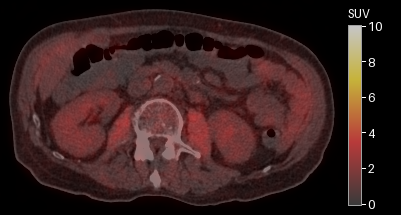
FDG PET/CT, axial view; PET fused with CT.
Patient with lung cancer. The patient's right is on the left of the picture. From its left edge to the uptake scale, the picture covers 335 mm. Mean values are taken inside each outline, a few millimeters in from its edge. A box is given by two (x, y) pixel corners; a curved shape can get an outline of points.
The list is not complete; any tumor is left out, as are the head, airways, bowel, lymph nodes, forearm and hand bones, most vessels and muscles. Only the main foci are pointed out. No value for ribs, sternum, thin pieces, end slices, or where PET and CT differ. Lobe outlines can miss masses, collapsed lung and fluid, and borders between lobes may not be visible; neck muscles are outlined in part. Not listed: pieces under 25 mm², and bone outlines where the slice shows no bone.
Abdomen.
On this slice:
Gallbladder: (98, 37)-(106, 41)
Left kidney: (210, 111)-(254, 161); SUVmean 1.8
Right kidney: (52, 91)-(118, 155); SUVmean 1.8
Liver: (39, 39)-(87, 99); SUVmean 1.3
Aorta: (153, 74)-(174, 93); SUVmean 1.0
Inferior vena cava: (129, 78)-(151, 96); SUVmean 1.0
Left deep back muscles: (164, 157)-(220, 192); SUVmean 0.9
Right deep back muscles: (90, 156)-(149, 188); SUVmean 0.9
Left psoas: (187, 109)-(209, 151); SUVmean 2.6
Right psoas: (109, 108)-(131, 144); SUVmean 2.4
Vertebrae (parts of two levels): (135, 99)-(198, 159) and (142, 146)-(152, 159) and (164, 149)-(171, 158) and (150, 171)-(160, 185); SUVmean 1.3
Right ribs: (33, 114)-(38, 125) and (53, 151)-(63, 158)